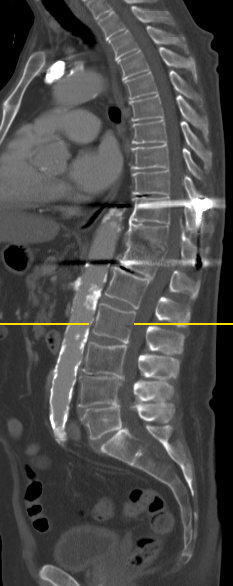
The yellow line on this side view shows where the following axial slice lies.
Level: L2.
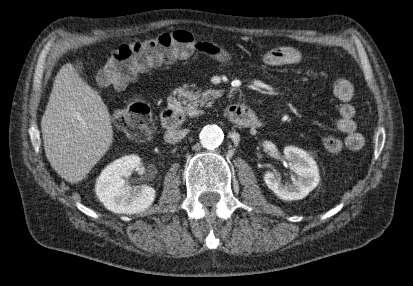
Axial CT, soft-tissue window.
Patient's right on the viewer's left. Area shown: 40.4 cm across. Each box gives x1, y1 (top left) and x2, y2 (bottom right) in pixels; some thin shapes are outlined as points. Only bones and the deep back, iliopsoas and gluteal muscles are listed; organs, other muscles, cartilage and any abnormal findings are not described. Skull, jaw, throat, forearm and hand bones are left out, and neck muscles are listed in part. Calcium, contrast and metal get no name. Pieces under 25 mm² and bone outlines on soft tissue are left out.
Part of L1: x1=207 y1=231 x2=218 y2=248 and x1=196 y1=208 x2=204 y2=218 and x1=216 y1=208 x2=226 y2=218. The L2 vertebra is at x1=182 y1=154 x2=250 y2=218. Left 10th rib at x1=375 y1=129 x2=384 y2=158. Left 11th rib: x1=322 y1=205 x2=341 y2=219. Left 12th rib at x1=287 y1=217 x2=300 y2=221. Right 10th rib: x1=30 y1=134 x2=38 y2=151. Right 11th rib: x1=77 y1=205 x2=96 y2=218. Left deep back muscles: x1=221 y1=212 x2=289 y2=253. The right deep back muscles are at x1=133 y1=218 x2=203 y2=255. The left psoas is at x1=234 y1=160 x2=261 y2=202. Right psoas at x1=162 y1=166 x2=180 y2=205.